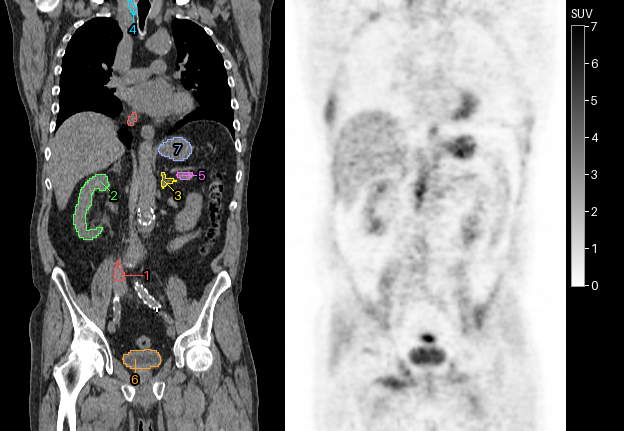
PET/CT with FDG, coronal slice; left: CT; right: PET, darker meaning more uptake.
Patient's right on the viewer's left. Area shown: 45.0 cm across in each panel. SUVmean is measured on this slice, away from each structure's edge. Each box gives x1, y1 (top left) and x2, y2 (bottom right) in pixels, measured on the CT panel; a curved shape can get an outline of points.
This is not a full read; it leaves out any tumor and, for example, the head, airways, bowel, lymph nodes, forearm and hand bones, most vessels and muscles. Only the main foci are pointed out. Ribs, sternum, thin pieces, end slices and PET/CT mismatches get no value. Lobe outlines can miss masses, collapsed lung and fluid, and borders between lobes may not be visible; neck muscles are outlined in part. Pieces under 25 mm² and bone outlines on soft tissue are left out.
The plane lies in the middle of the trunk.
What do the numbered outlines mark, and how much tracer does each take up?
1: IVC, mean SUV 1.2, below the liver
2: right kidney, mean SUV 1.9, similar to the liver
3: left adrenal
4: right lobe of the thyroid
5: pancreas
6: bladder, SUV up to 5.9 here
7: stomach with its contents, mean SUV 4.4, well above the liver
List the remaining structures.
Right adrenal: x1=110 y1=159 x2=119 y2=175
Left kidney: x1=175 y1=193 x2=201 y2=231; mean SUV 1.8, similar to the liver
Liver: x1=49 y1=112 x2=124 y2=209; mean SUV 2.0
Lower lobe of the left lung: outline 200,107 216,114 224,111 232,112 234,138 227,126 213,119 194,119 174,128 178,122 188,114 198,111; mean SUV 0.5, well below the liver
Lower lobe of the right lung: x1=56 y1=92 x2=121 y2=128 and x1=119 y1=129 x2=130 y2=145; mean SUV 0.5, well below the liver
Middle lobe of the right lung: x1=59 y1=81 x2=113 y2=98; mean SUV 0.5, well below the liver
Upper lobe of the left lung: x1=171 y1=19 x2=232 y2=113; mean SUV 0.5, well below the liver
Upper lobe of the right lung: x1=59 y1=19 x2=121 y2=87; mean SUV 0.5, well below the liver
Left lobe of the thyroid: x1=148 y1=0 x2=159 y2=18; mean SUV 1.9, similar to the liver
Heart muscle: x1=170 y1=92 x2=192 y2=119; mean SUV 3.8, above the liver
Left atrium: x1=126 y1=81 x2=173 y2=115; mean SUV 1.3, below the liver
Left ventricle: x1=170 y1=99 x2=177 y2=111
Aorta: x1=137 y1=141 x2=155 y2=226 and x1=145 y1=34 x2=169 y2=53; mean SUV 1.7, similar to the liver
Left iliac artery: outline 134,281 140,283 160,305 157,310 144,303 139,297 139,294 134,289 and x1=163 y1=313 x2=172 y2=323; mean SUV 1.5, below the liver
Right iliac artery: x1=113 y1=292 x2=119 y2=323
Left iliac vein: x1=167 y1=324 x2=174 y2=336
Right common iliac vein: x1=113 y1=281 x2=121 y2=291
Right iliac vein: x1=108 y1=322 x2=114 y2=333
Portal or splenic vein: x1=169 y1=167 x2=179 y2=171
Pulmonary artery: x1=110 y1=60 x2=166 y2=85; mean SUV 1.1, below the liver
Left gluteus medius: x1=223 y1=294 x2=237 y2=342; mean SUV 1.2
Right gluteus medius: x1=43 y1=283 x2=59 y2=364; mean SUV 1.5
Left gluteus minimus: x1=214 y1=298 x2=227 y2=349; mean SUV 1.3
Right gluteus minimus: x1=56 y1=298 x2=72 y2=357; mean SUV 1.7
Left iliopsoas muscle: x1=167 y1=277 x2=213 y2=333 and x1=205 y1=360 x2=220 y2=393; mean SUV 2.0 outside the foci
Right iliopsoas muscle: x1=70 y1=259 x2=112 y2=327; mean SUV 2.2
Left iliac bone and acetabulum: outline 224,270 229,277 230,284 220,292 213,305 209,344 196,346 187,355 183,356 182,366 177,366 173,345 178,335 189,330 197,321 216,282 217,275; mean SUV 1.1
Left pubis: x1=152 y1=380 x2=165 y2=398; mean SUV 1.2
Right iliac bone and acetabulum: outline 54,266 60,268 72,301 84,313 86,318 99,328 111,358 112,370 109,374 105,368 104,360 97,353 86,349 73,351 71,348 71,343 75,336 73,320 71,319 70,309 52,278; mean SUV 1.1
Right ischiopubic ramus: x1=121 y1=384 x2=133 y2=400; mean SUV 1.3
Left clavicle: x1=177 y1=0 x2=188 y2=5
Right clavicle: x1=91 y1=0 x2=102 y2=3
Left femur: x1=186 y1=345 x2=212 y2=372; mean SUV 0.6
Right femur: x1=53 y1=347 x2=102 y2=430; mean SUV 0.8
Right humerus: x1=35 y1=0 x2=58 y2=12; mean SUV 0.6
Right ribs: x1=96 y1=13 x2=109 y2=16 and x1=73 y1=21 x2=82 y2=27 and x1=62 y1=36 x2=70 y2=42 and x1=57 y1=49 x2=64 y2=55 and x1=55 y1=66 x2=60 y2=74 and x1=52 y1=86 x2=58 y2=95 and x1=52 y1=103 x2=58 y2=113 and x1=50 y1=122 x2=54 y2=132 and x1=45 y1=146 x2=49 y2=158 and x1=45 y1=178 x2=50 y2=188
Left ribs: x1=176 y1=13 x2=187 y2=18 and x1=204 y1=28 x2=211 y2=35 and x1=216 y1=45 x2=223 y2=51 and x1=224 y1=60 x2=229 y2=68 and x1=228 y1=77 x2=234 y2=87 and x1=230 y1=99 x2=237 y2=110 and x1=233 y1=120 x2=239 y2=130 and x1=235 y1=139 x2=240 y2=151 and x1=236 y1=171 x2=240 y2=181 and x1=230 y1=201 x2=236 y2=211
Increased uptake in or close to the left kidney lies at x1=186 y1=234 x2=187 y2=237; SUV up to 4.2 here. Increased uptake in or close to the right kidney lies at x1=93 y1=189 x2=96 y2=190; SUV up to 4.3 here.
Focal uptake in the chest, right of the midline, at x1=40 y1=96 x2=49 y2=111: SUV up to 4.2 here. There is a focus of increased uptake in the left iliopsoas muscle (SUV up to 4.1 here), at x1=192 y1=311 x2=194 y2=314. A focus of increased uptake lies at the edge of the left iliopsoas muscle, at x1=192 y1=319 x2=194 y2=325; SUV up to 4.1 here. Focal uptake in the lower neck or upper chest, right of the midline, next to the upper lobe of the right lung, at x1=85 y1=13 x2=89 y2=20: SUV up to 3.0 here.
Further areas of uptake in the abdomen or pelvis: x1=130 y1=178 x2=140 y2=201, x1=100 y1=379 x2=119 y2=389, x1=136 y1=334 x2=148 y2=342 and x1=120 y1=371 x2=123 y2=374; highest among them: peak above the display maximum of SUV 7.